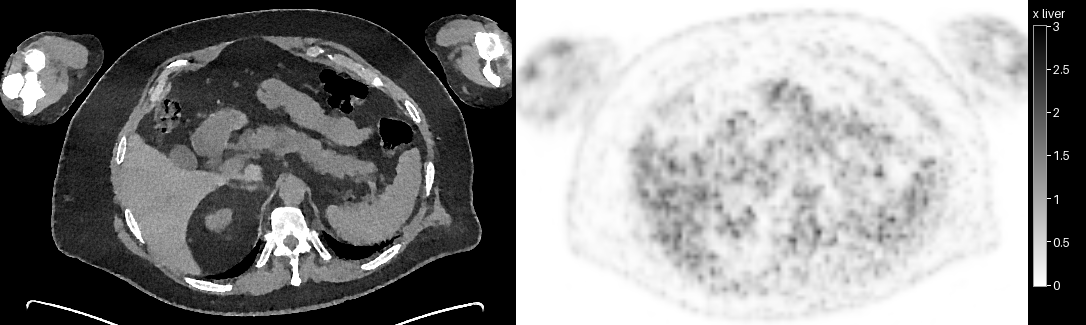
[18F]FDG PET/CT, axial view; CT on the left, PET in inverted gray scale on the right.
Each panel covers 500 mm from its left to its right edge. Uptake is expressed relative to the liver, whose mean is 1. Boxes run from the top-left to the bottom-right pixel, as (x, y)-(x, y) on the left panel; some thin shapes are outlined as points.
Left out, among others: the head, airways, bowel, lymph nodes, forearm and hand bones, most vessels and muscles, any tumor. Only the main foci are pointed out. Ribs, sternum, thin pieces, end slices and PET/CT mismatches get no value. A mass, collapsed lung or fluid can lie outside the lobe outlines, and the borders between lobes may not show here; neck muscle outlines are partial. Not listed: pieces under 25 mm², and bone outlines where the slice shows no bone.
Level of the lung bases and upper abdomen.
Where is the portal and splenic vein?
At (222, 156)-(244, 172) and (367, 179)-(377, 198).
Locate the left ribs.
At (374, 76)-(382, 85) and (406, 102)-(419, 122) and (426, 163)-(433, 198) and (309, 232)-(329, 259) and (361, 246)-(397, 269).
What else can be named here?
Right kidney: (202, 207)-(234, 232)
Spleen: (327, 148)-(421, 244); mean uptake 0.9 times the liver's
Pancreas: (238, 127)-(375, 180); mean uptake 0.7 times the liver's
Right adrenal gland: (239, 184)-(257, 190)
Stomach: (199, 110)-(244, 138); mean uptake 0.8 times the liver's
Right deep back muscles: (243, 260)-(290, 292); mean uptake 0.4 times the liver's
Liver: (123, 135)-(234, 273) and (247, 167)-(257, 172); mean uptake on this slice 1.0 times the whole liver's mean
Left lower lobe: (325, 234)-(384, 259)
Gallbladder: (170, 147)-(195, 169); mean uptake 1.0 times the liver's
Aorta: (279, 176)-(306, 203); mean uptake 0.8 times the liver's
Vertebrae (parts of two levels): (270, 207)-(311, 256) and (292, 260)-(300, 284); mean uptake 0.9 times the liver's
Left humerus: (476, 32)-(503, 86); mean uptake 0.3 times the liver's
Inferior vena cava: (239, 173)-(261, 181)
Right lower lobe: outline (258, 244) (258, 250) (252, 263) (243, 272) (226, 278) (218, 278) (219, 274) (240, 264)
Left deep back muscles: (300, 257)-(353, 281); mean uptake 0.4 times the liver's
Right humerus: (20, 73)-(43, 112); mean uptake 0.3 times the liver's
Right ribs: (117, 139)-(125, 164) and (126, 211)-(143, 244) and (257, 240)-(273, 266) and (188, 279)-(232, 292)